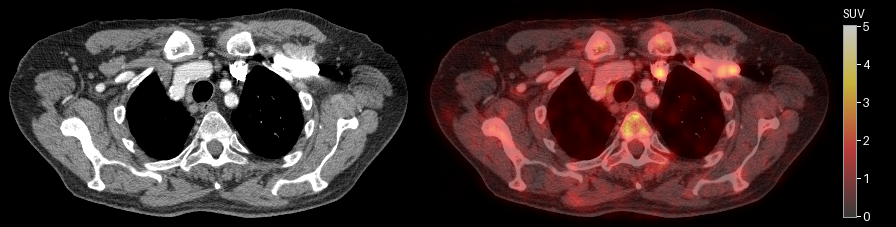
[18F]FDG PET/CT, axial view; left: CT; right: fused PET/CT.
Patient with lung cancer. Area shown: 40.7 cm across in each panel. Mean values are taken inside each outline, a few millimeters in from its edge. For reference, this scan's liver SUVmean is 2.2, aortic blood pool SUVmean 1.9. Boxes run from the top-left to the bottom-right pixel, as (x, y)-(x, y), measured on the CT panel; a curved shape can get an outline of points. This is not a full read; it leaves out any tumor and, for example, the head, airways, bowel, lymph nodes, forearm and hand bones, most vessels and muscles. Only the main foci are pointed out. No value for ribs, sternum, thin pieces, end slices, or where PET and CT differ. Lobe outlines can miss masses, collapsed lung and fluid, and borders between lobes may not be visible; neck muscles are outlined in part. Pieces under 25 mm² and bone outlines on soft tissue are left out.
Chest.
Anatomy and uptake:
- Left upper lobe: (231, 66)-(303, 157); SUVmean 0.5, well below the liver
- Right upper lobe: (126, 73)-(193, 159); SUVmean 0.6, well below the liver
- Left deep back muscles: (220, 164)-(250, 185); SUVmean 1.2
- Right deep back muscles: (180, 165)-(212, 187); SUVmean 0.8
- Left clavicle: (227, 32)-(255, 55); SUVmean 1.9
- Right clavicle: (163, 32)-(193, 58); SUVmean 1.9
- Left scapula: outline (341, 118) (355, 118) (357, 126) (340, 134) (340, 142) (323, 164) (320, 177) (325, 186) (315, 190) (304, 180) (282, 183) (275, 190) (277, 183) (296, 169) (308, 174) (320, 164) (336, 143) (337, 122); SUVmean 1.3
- Right scapula: outline (70, 116) (78, 117) (85, 124) (93, 143) (108, 160) (133, 165) (158, 178) (142, 177) (125, 167) (107, 163) (99, 168) (104, 187) (91, 187) (88, 183) (95, 176) (92, 163) (80, 141) (65, 135) (60, 127); SUVmean 1.7
- Vertebrae (parts of two levels): (197, 112)-(230, 139) and (182, 138)-(246, 169); SUVmean 2.3
- Right ribs: (128, 69)-(152, 88) and (114, 106)-(124, 122) and (123, 138)-(133, 151) and outline (195, 139) (196, 146) (179, 164) (156, 170) (148, 168) (148, 163) (175, 158)
- Left ribs: (265, 62)-(292, 79) and (299, 92)-(310, 109) and (305, 120)-(313, 137) and (231, 135)-(248, 153) and (283, 152)-(301, 166)
There is a focus of increased uptake in the chest, left of the midline (peak SUV 3.5 in this picture), at (236, 70)-(241, 76).